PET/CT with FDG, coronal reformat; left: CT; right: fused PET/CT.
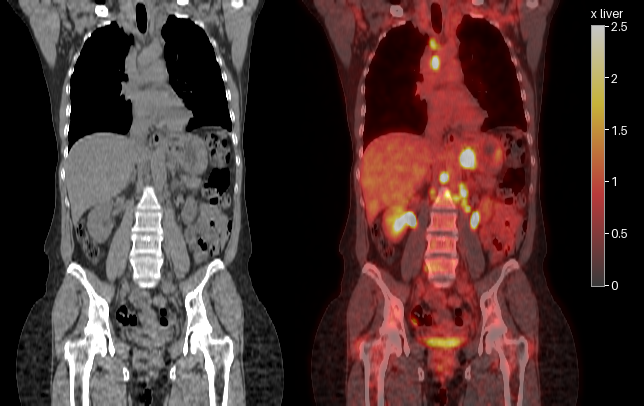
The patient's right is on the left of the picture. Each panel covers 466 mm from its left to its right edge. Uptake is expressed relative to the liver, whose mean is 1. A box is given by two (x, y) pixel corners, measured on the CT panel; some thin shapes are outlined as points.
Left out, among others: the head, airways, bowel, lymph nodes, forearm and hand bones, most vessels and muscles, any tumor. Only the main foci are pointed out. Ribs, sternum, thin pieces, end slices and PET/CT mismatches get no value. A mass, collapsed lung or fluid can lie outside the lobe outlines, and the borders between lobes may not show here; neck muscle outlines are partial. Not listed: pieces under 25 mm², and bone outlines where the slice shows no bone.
The plane lies in the middle of the trunk.
Left adrenal: (171, 175)-(181, 190). The right adrenal is at (128, 172)-(135, 183). Left kidney at (182, 197)-(195, 224). Right kidney (87, 200)-(112, 243) and (117, 197)-(123, 202): about 1.5 x liver. Liver, (66, 134)-(133, 224) and (140, 147)-(148, 161), mean uptake on this slice 1.1 times the whole liver's mean. Lower lobe of the left lung, (189, 100)-(230, 130), about 0.2 x liver. Lower lobe of the right lung, (68, 103)-(131, 149), about 0.3 x liver. The middle lobe of the right lung is at (70, 84)-(131, 108), about 0.3 x liver. Upper lobe of the left lung (162, 16)-(225, 111): about 0.2 x liver. Upper lobe of the right lung (70, 22)-(132, 93): about 0.2 x liver. Pancreas, (183, 175)-(200, 190), about 0.7 x liver. Stomach with its contents, (164, 134)-(206, 174), about 0.8 x liver; within 1 cm of its outline or inside it: peak above the display maximum of 2.5 x liver. The left lobe of the thyroid is at (147, 3)-(149, 18). The right lobe of the thyroid is at (127, 0)-(135, 21). The heart muscle is at (164, 100)-(191, 130). The left atrium is at (135, 91)-(171, 121), about 0.8 x liver. Right atrium at (133, 116)-(146, 127). The left ventricle is at (166, 103)-(183, 124), about 0.9 x liver. Aorta, (150, 150)-(165, 190) and (141, 44)-(162, 65), about 0.9 x liver. The left iliac vein is at (163, 278)-(176, 296). The right iliac vein is at (122, 281)-(127, 289). IVC, (130, 122)-(148, 161), about 0.7 x liver. The portal or splenic vein is at (180, 175)-(185, 180). The pulmonary artery is at (137, 62)-(166, 83), about 0.8 x liver. The left gluteus medius is at (210, 269)-(240, 336), about 0.3 x liver. Right gluteus medius, (52, 275)-(77, 346), about 0.4 x liver. Left gluteus minimus at outline (205, 290) (209, 294) (217, 324) (220, 325) (221, 336) (216, 333) (210, 324) (203, 305). Right gluteus minimus, (68, 290)-(88, 339), about 0.4 x liver. Left psoas muscle, (163, 212)-(187, 277), about 0.3 x liver. The left iliopsoas muscle is at (183, 269)-(204, 293). Right psoas muscle (106, 206)-(132, 280): about 0.4 x liver. The right iliopsoas muscle is at (87, 272)-(112, 299), about 0.5 x liver. Left iliac bone and acetabulum, outline (215, 259) (220, 259) (223, 268) (211, 274) (201, 290) (201, 302) (204, 306) (206, 321) (211, 330) (210, 333) (198, 333) (197, 336) (194, 336) (193, 346) (195, 347) (195, 352) (186, 352) (184, 355) (183, 347) (188, 327) (185, 300) (191, 290) (195, 290) (204, 280) (208, 265) (210, 262) (214, 262), about 0.6 x liver. Left ischiopubic ramus at (169, 365)-(175, 380). The right iliac bone and acetabulum are at outline (71, 262) (74, 262) (75, 265) (80, 265) (86, 280) (93, 287) (94, 293) (107, 303) (107, 327) (114, 350) (113, 355) (108, 352) (108, 347) (101, 336) (97, 336) (96, 333) (85, 333) (85, 328) (89, 321) (89, 297) (81, 281) (67, 271), about 0.8 x liver. The right ischiopubic ramus is at (123, 369)-(128, 380). Sacrum at (139, 281)-(154, 286). Left clavicle: (178, 0)-(187, 5). The right clavicle is at (96, 6)-(107, 18). The left femur is at (191, 331)-(233, 405), about 0.5 x liver. Right femur, (65, 331)-(105, 405), about 0.6 x liver. Left humerus at (232, 0)-(242, 8). Vertebrae (parts of four levels) (139, 187)-(159, 208) and (132, 212)-(162, 233) and (130, 234)-(161, 255) and (130, 256)-(162, 277): about 1.0 x liver outside the focus. Right ribs at (102, 22)-(109, 27) and (84, 31)-(89, 40) and (75, 53)-(78, 61) and (69, 69)-(72, 74) and (66, 84)-(69, 93) and (66, 106)-(69, 115) and (65, 125)-(68, 136) and (64, 147)-(66, 158) and (62, 169)-(64, 177) and (65, 197)-(68, 205). Left ribs: (176, 16)-(187, 18) and (195, 22)-(203, 27) and (210, 37)-(215, 46) and (216, 56)-(221, 65) and (222, 75)-(226, 80) and (226, 91)-(230, 99) and (229, 112)-(234, 121) and (232, 134)-(236, 143) and (236, 156)-(239, 165) and (235, 184)-(236, 193).
Increased uptake in or close to the left kidney lies at (176, 212)-(183, 227); peak above the display maximum of 2.5 x liver. Increased uptake in or close to the right kidney lies at (98, 212)-(120, 230); peak above the display maximum of 2.5 x liver.
A focus of increased uptake lies in the lower chest or upper abdomen, left of the midline, next to the aorta, at (165, 156)-(173, 168); peak above the display maximum of 2.5 x liver. A focus of increased uptake lies in the chest, near the midline, next to the aorta, at (135, 56)-(143, 71); peak above the display maximum of 2.5 x liver. A focus of increased uptake lies over the spine, at (151, 194)-(154, 196); up to 2.2 x liver. There is a focus of increased uptake in the chest, near the midline, next to the aorta and the upper lobe of the right lung (up to 2.1 x liver), at (134, 37)-(143, 49).
There is increased uptake at (145, 172)-(152, 180), (166, 184)-(171, 196), (153, 340)-(158, 343), (172, 206)-(174, 211), (159, 197)-(162, 199) and (136, 340)-(137, 343) (highest among them: peak above the display maximum of 2.5 x liver).